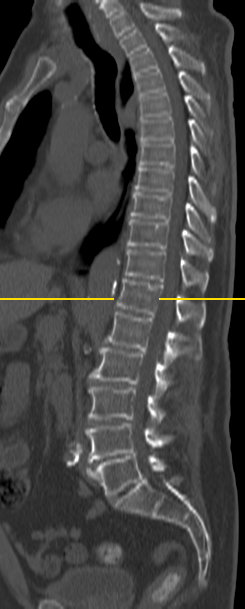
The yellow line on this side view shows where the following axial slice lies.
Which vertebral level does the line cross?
The line runs through the body of T12.
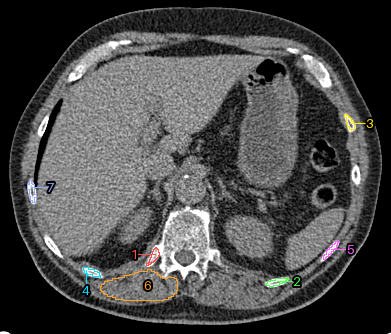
Transverse CT slice, soft-tissue window.
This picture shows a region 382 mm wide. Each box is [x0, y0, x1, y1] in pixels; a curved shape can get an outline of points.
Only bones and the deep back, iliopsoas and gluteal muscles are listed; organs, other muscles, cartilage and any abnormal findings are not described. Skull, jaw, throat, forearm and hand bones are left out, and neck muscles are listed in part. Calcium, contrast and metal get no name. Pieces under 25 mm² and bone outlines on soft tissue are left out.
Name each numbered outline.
1: right rib 12
2: left rib 11
3: left rib 8
4: right rib 11
5: left rib 10
6: right paraspinal muscles
7: right rib 9
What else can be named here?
T12: [160, 207, 209, 279]
Left rib 7: [324, 77, 330, 85]
Left rib 9: [352, 164, 359, 183]
Right rib 7: [69, 70, 79, 79]
Right rib 8: [38, 115, 48, 134]
Right rib 10: [44, 235, 60, 256]
Left paraspinal muscles: [189, 272, 263, 306]